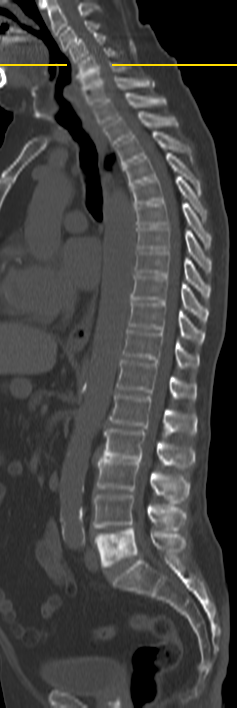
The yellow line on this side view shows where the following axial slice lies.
The line runs through the body of C5.
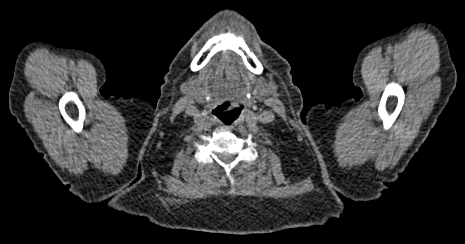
Axial CT, soft-tissue window.
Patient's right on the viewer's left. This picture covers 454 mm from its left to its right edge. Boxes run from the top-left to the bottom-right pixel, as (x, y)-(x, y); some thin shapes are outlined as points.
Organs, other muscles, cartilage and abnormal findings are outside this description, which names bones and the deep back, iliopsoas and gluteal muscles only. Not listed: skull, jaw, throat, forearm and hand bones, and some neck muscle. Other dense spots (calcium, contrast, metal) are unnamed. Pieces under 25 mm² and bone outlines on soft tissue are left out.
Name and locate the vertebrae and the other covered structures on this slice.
[{"structure": "C5", "location": "(195, 132)-(254, 162)"}, {"structure": "part of C6", "location": "outline (248, 144) (254, 144) (256, 157) (253, 160) (240, 158) (231, 167) (228, 175) (225, 167) (218, 163) (211, 154) (216, 156) (223, 164) (230, 164) (243, 150) (251, 146)"}, {"structure": "left humerus", "location": "(378, 82)-(403, 129)"}, {"structure": "right humerus", "location": "(59, 92)-(85, 132)"}, {"structure": "left paraspinal muscles (part)", "location": "(237, 164)-(262, 191)"}, {"structure": "right paraspinal muscles (part)", "location": "(189, 169)-(216, 188)"}]